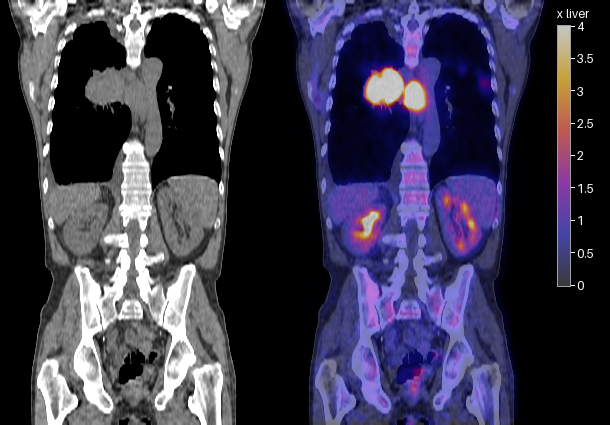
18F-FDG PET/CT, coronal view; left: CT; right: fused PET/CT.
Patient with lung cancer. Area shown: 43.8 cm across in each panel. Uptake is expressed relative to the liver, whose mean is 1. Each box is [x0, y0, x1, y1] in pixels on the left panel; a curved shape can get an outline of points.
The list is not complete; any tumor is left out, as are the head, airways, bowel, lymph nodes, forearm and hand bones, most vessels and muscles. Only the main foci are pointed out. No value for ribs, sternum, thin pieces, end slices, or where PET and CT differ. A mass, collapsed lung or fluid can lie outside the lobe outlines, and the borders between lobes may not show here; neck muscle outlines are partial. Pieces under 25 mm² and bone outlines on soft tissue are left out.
The plane lies in the back part of the trunk.
Outlined structures:
- Left kidney: [158, 187, 203, 255]; mean uptake 1.8 times the liver's
- Right kidney: [63, 203, 107, 255]; mean uptake 1.8 times the liver's
- Liver: [50, 184, 99, 224]; mean uptake on this slice 1.0 times the whole liver's mean
- Left lower lobe: [152, 78, 220, 186]; mean uptake 0.3 times the liver's
- Right lower lobe: [50, 72, 129, 183]; mean uptake 0.3 times the liver's
- Left upper lobe: [145, 12, 214, 96]; mean uptake 0.3 times the liver's outside the focus
- Right upper lobe: [59, 22, 125, 80]; mean uptake 0.3 times the liver's
- Spleen: [169, 175, 217, 227]; mean uptake 1.0 times the liver's
- Aorta: [142, 59, 162, 158]; mean uptake 0.8 times the liver's
- Left deep back muscles: [141, 0, 154, 8]
- Right deep back muscles: [113, 0, 129, 11]; mean uptake 0.5 times the liver's
- Left gluteus medius: [190, 278, 222, 355]; mean uptake 0.4 times the liver's
- Right gluteus medius: [42, 275, 77, 361]; mean uptake 0.5 times the liver's
- Left gluteus minimus: outline 188,325 191,325 195,331 195,336 198,337 200,346 205,350 208,356 206,361 194,349 188,333
- Right gluteus minimus: outline 77,328 79,328 80,333 76,346 74,347 74,352 70,358 60,358 60,356 63,356 64,353 66,353 67,350 69,350 70,347 72,347 75,343
- Left psoas: [150, 209, 165, 252]; mean uptake 0.4 times the liver's
- Right psoas: [106, 203, 118, 233]; mean uptake 0.5 times the liver's
- Left ilium, acetabulum and ischium: [155, 266, 195, 408]; mean uptake 0.9 times the liver's
- Right ilium, acetabulum and ischium: [74, 266, 113, 411]; mean uptake 1.0 times the liver's
- Sacrum: [97, 284, 141, 327] and [140, 287, 166, 324]; mean uptake 1.1 times the liver's
- Left clavicle: [194, 0, 202, 2]
- Right clavicle: [67, 0, 75, 2]
- Left femur: [189, 362, 222, 424]; mean uptake 0.7 times the liver's
- Right femur: [37, 359, 77, 424]; mean uptake 0.5 times the liver's
- Left humerus: [226, 0, 255, 18]; mean uptake 0.2 times the liver's
- Right humerus: [18, 0, 44, 18]; mean uptake 0.2 times the liver's
- Left scapula: [221, 3, 240, 27] and [206, 0, 219, 11]; mean uptake 0.9 times the liver's
- Right scapula: [30, 0, 66, 36] and [30, 84, 33, 99]; mean uptake 0.8 times the liver's
- Vertebrae (parts of 14 levels): [133, 0, 137, 2] and [130, 3, 140, 15] and [137, 9, 157, 21] and [123, 16, 132, 21] and [124, 22, 143, 43] and [126, 44, 141, 61] and [129, 62, 137, 68] and [126, 141, 143, 149] and [123, 150, 147, 165] and [122, 166, 150, 186] and [120, 191, 151, 208] and [121, 209, 149, 230] and [105, 234, 127, 246] and [141, 234, 147, 246] and [116, 250, 129, 274] and [135, 250, 162, 274] and [106, 259, 110, 261] and [110, 269, 126, 286] and [136, 269, 154, 286]; mean uptake 1.3 times the liver's
- Right ribs: [89, 9, 102, 15] and [65, 25, 75, 33] and [117, 25, 122, 30] and [58, 41, 64, 49] and [55, 56, 59, 68] and [51, 75, 57, 90] and [48, 97, 53, 111] and [47, 122, 51, 133] and [43, 144, 47, 155] and [44, 178, 47, 193] and [48, 219, 52, 227]
- Left ribs: outline 163,6 165,9 184,9 185,12 191,12 191,15 195,16 198,21 192,21 191,18 185,18 184,15 178,15 177,11 167,11 166,15 158,15 158,9 162,9 and [146, 25, 151, 30] and [204, 28, 211, 40] and [210, 47, 215, 55] and [212, 62, 216, 71] and [213, 78, 218, 93] and [214, 103, 220, 115] and [216, 125, 222, 140] and [219, 147, 223, 158] and [220, 181, 222, 193] and [215, 219, 220, 227]
Increased uptake in or close to the left kidney lies at [166, 197, 171, 205], [179, 241, 185, 249] and [182, 203, 198, 230]; highest among them: peak above 4 times the liver's mean, the top of the scale. Increased uptake in or close to the right kidney lies at [75, 209, 102, 240]; peak above 4 times the liver's mean, the top of the scale.
Increased uptake in the chest, right of the midline, next to the right lower lobe and the right upper lobe covers [86, 66, 148, 108] (peak above 4 times the liver's mean, the top of the scale). There is a focus of increased uptake at the edge of the left upper lobe (peak uptake 1.5 times the liver's mean), at [203, 81, 209, 86].